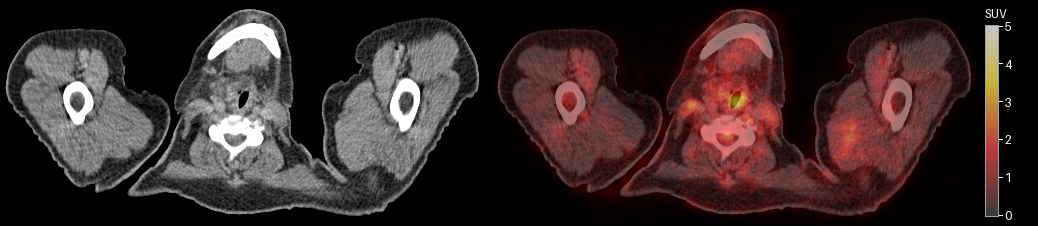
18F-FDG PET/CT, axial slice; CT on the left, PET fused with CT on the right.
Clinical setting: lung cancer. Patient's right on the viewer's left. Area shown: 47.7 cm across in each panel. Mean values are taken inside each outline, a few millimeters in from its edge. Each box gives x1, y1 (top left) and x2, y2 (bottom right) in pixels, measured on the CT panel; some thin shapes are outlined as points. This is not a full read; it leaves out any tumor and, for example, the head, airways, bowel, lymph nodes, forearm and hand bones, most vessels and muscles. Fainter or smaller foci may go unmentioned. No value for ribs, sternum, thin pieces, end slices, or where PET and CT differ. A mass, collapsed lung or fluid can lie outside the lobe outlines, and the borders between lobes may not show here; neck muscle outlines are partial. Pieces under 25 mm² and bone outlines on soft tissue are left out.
Level of the middle cervical spine.
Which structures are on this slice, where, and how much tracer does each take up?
Left humerus, x1=390 y1=78 x2=419 y2=131, SUVmean about 0.9. Right humerus x1=63 y1=81 x2=93 y2=124: SUVmean about 1.1. Cervical vertebrae (parts of two levels) x1=229 y1=116 x2=238 y2=120 and x1=209 y1=119 x2=263 y2=157: SUVmean about 1.2.
Focal uptake at the level of the middle of the neck, near the midline, in front of the spine, at x1=239 y1=97 x2=252 y2=106: peak SUV 4.4 in this picture.